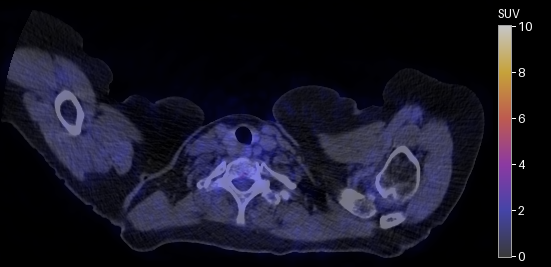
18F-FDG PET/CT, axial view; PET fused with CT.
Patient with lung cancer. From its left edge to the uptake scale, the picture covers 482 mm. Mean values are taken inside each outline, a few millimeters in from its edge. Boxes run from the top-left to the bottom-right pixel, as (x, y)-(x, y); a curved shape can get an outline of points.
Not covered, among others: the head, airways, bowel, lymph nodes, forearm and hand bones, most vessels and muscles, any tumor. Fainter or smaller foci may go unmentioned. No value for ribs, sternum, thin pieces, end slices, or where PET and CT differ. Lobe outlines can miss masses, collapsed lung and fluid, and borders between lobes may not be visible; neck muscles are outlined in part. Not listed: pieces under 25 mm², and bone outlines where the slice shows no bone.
The slice passes through the thoracic inlet.
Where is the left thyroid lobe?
At (251, 129)-(258, 139).
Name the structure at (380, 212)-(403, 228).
Left scapula, SUVmean about 0.6.
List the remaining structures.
Left clavicle: (339, 190)-(374, 216); SUVmean about 0.5
Left ribs: (262, 164)-(294, 189) and (279, 189)-(288, 198)
Right rib: (197, 163)-(223, 187)
Left deep back muscles: (248, 199)-(274, 225); SUVmean about 0.7
Right humerus: (55, 90)-(83, 136); SUVmean about 0.7
Left humerus: (375, 145)-(419, 203); SUVmean about 0.5
Right deep back muscles: (206, 193)-(233, 218); SUVmean about 0.8
Right thyroid lobe: (222, 129)-(237, 154); SUVmean about 1.4
Vertebrae (parts of two levels): outline (238, 158) (257, 162) (260, 178) (268, 181) (268, 188) (255, 194) (243, 207) (242, 222) (238, 222) (237, 199) (228, 189) (223, 186) (206, 189) (209, 181) (222, 178) (229, 164) and (263, 189)-(279, 205); SUVmean about 1.6